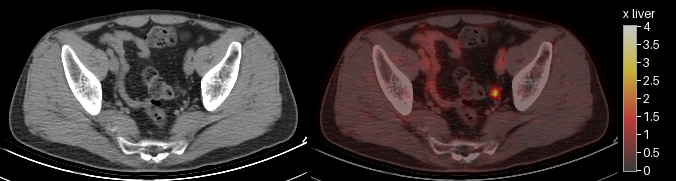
FDG PET/CT, transverse slice; CT on the left, PET fused with CT on the right.
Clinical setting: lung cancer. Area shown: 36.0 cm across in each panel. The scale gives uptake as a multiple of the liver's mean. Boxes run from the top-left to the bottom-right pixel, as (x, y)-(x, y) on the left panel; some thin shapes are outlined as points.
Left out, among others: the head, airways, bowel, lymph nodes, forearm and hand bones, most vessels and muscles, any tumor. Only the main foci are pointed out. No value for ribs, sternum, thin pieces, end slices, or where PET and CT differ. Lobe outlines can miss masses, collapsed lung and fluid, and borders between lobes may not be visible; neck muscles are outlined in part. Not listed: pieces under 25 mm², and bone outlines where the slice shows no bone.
Pelvis.
Anatomy and uptake:
- Left external iliac artery: (186, 50)-(192, 58)
- Right external iliac artery: (106, 49)-(113, 56)
- Left external iliac vein: (183, 59)-(193, 74)
- Right external iliac vein: (109, 58)-(118, 72)
- Left gluteus maximus: outline (275, 97) (278, 104) (276, 117) (261, 132) (215, 147) (193, 158) (186, 155) (188, 147) (213, 125) (241, 116); mean uptake 0.3 times the liver's
- Right gluteus maximus: outline (29, 104) (64, 120) (91, 128) (113, 142) (122, 157) (112, 160) (86, 148) (37, 133) (27, 120); mean uptake 0.3 times the liver's
- Left gluteus medius: (224, 44)-(275, 115); mean uptake 0.3 times the liver's
- Right gluteus medius: (28, 55)-(64, 110); mean uptake 0.3 times the liver's
- Left gluteus minimus: outline (249, 44) (253, 47) (247, 85) (239, 96) (227, 103) (226, 100) (239, 78) (244, 49); mean uptake 0.3 times the liver's
- Right gluteus minimus: outline (50, 47) (55, 47) (58, 53) (64, 81) (79, 106) (68, 100) (56, 87) (48, 64); mean uptake 0.4 times the liver's
- Left iliopsoas: (192, 29)-(240, 72); mean uptake 0.3 times the liver's
- Right iliopsoas: (61, 34)-(107, 77); mean uptake 0.4 times the liver's
- Left ilium: (201, 42)-(241, 110); mean uptake 0.3 times the liver's
- Right ilium: (61, 46)-(101, 114); mean uptake 0.4 times the liver's
- Sacrum: (118, 137)-(186, 161); mean uptake 0.3 times the liver's